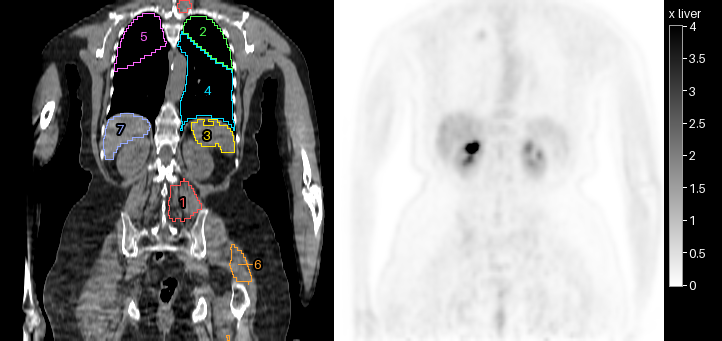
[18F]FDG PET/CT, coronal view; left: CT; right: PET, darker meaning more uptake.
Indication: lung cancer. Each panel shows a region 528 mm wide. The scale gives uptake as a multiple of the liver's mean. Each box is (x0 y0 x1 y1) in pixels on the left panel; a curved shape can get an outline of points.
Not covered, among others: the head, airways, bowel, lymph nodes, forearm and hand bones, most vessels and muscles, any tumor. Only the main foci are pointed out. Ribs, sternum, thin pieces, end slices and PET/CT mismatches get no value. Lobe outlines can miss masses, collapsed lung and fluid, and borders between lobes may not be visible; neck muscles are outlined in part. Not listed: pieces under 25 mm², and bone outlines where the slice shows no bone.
The plane lies in the back part of the trunk.
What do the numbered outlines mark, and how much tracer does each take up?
1: left paraspinal muscles, about 0.3 x liver
2: upper lobe of the left lung, about 0.2 x liver
3: spleen, about 0.6 x liver
4: lower lobe of the left lung, about 0.2 x liver
5: upper lobe of the right lung, about 0.2 x liver
6: left gluteus maximus
7: liver, mean uptake on this slice 1.0 times the whole liver's mean
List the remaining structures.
Left kidney: (183 138 213 180); about 1.2 x liver
Right kidney: (117 138 149 174); about 2.5 x liver
Lower lobe of the right lung: (108 44 168 127); about 0.2 x liver
Aorta: (170 53 186 99); about 0.7 x liver
Right paraspinal muscles: (124 178 159 224) and (157 0 171 12); about 0.3 x liver
Right gluteus maximus: (77 232 120 340); about 0.3 x liver
Left gluteus medius: (205 213 227 259); about 0.2 x liver
Right gluteus medius: (116 219 121 243)
Left iliac bone: (191 210 207 259); about 0.4 x liver
Left ischium: (192 297 206 321); about 0.3 x liver
Right iliac bone: (121 213 136 256); about 0.5 x liver
Right ischium: (128 300 139 321)
Sacrum: (135 225 192 256); about 0.4 x liver
Left femur: (230 285 249 321); about 0.2 x liver
Left humerus: (302 147 313 196); about 0.2 x liver
Right humerus: (40 100 53 127); about 0.2 x liver
Left scapula: outline 243,13 247,13 248,16 242,27 245,31 246,43 252,44 252,52 246,52 242,31 236,24 229,24 228,21 216,18 216,16 224,16 230,22 240,22 243,18
Right scapula: outline 111,13 115,13 116,16 130,16 130,18 120,18 116,27 110,28 110,33 107,34 100,58 100,56 97,55 97,50 100,50 103,46 106,31 109,30 110,25 114,24
Vertebrae (parts of 12 levels): (172 0 175 2) and (172 6 176 12) and (157 6 171 18) and (176 9 190 18) and (165 25 179 40) and (169 41 176 46) and (158 106 177 121) and (155 122 178 140) and (156 141 176 152) and (149 160 179 180) and (153 175 156 180) and (174 175 176 180) and (161 185 166 196) and (162 200 165 212) and (162 213 165 224); about 0.6 x liver
Right ribs: (132 6 156 18) and (119 28 123 37) and (114 44 117 49) and (111 56 114 62) and (111 69 113 77) and (110 88 113 96) and (106 106 109 115) and (101 125 103 134) and (100 150 102 159)
Left ribs: outline 194,9 206,9 206,12 211,13 212,16 215,16 217,21 215,18 211,18 210,15 190,15 190,13 194,12 and (180 22 182 30) and (223 28 228 37) and (230 44 233 52) and (232 63 235 71) and (233 78 235 87) and (232 94 234 102) and (234 113 235 121) and (236 135 238 140) and (235 160 237 165)
On PET there is increased uptake at (193 147 195 149), in or next to the left kidney (up to 2.1 x liver). Increased uptake in or close to the right kidney lies at (130 141 146 165); peak above the display maximum of 4 x liver.